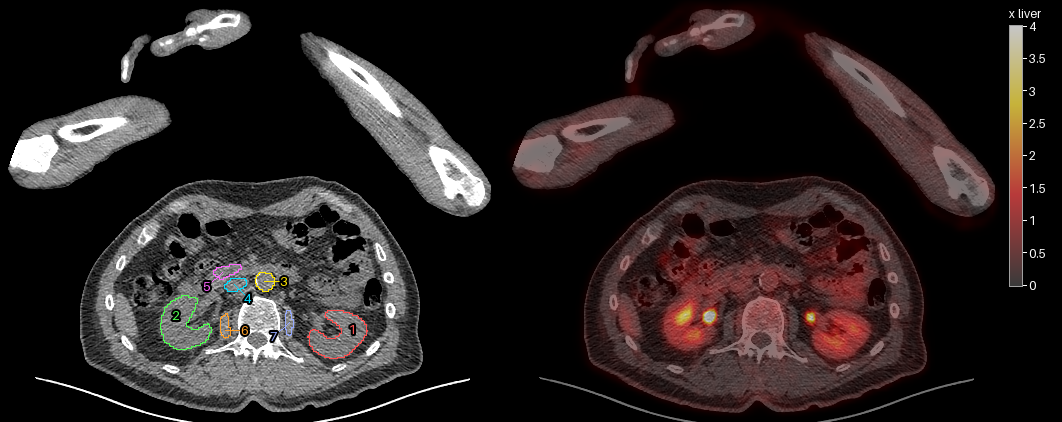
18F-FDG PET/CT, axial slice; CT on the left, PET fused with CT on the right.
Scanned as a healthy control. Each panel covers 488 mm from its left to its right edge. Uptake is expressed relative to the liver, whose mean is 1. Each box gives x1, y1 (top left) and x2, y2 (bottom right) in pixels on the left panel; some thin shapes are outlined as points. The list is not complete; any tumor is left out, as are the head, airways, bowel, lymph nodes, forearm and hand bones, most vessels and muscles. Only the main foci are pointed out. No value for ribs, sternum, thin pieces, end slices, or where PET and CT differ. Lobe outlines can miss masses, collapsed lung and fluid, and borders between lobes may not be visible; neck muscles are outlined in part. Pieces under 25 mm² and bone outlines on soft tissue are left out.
Abdomen.
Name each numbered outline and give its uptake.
1: left kidney, mean uptake 1.3 times the liver's
2: right kidney, mean uptake 1.5 times the liver's
3: aorta, mean uptake 0.7 times the liver's
4: inferior vena cava
5: pancreas
6: right psoas
7: left psoas
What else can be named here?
Liver: x1=115 y1=292 x2=139 y2=339
Left deep back muscles: x1=261 y1=358 x2=324 y2=394; mean uptake 0.2 times the liver's
Right deep back muscles: x1=186 y1=355 x2=248 y2=394; mean uptake 0.2 times the liver's
Right humerus: x1=19 y1=159 x2=42 y2=172
Vertebra: outline 254,298 274,302 279,315 277,338 292,356 302,361 282,354 269,357 265,347 254,358 254,350 257,352 268,343 268,338 256,331 245,339 250,347 245,347 242,354 235,355 233,349 206,352 224,347 238,337 241,305; mean uptake 0.6 times the liver's
Right ribs: x1=138 y1=227 x2=151 y2=243 and x1=117 y1=256 x2=123 y2=270 and x1=106 y1=295 x2=113 y2=309 and x1=121 y1=336 x2=131 y2=349 and x1=163 y1=365 x2=177 y2=372
Left ribs: x1=377 y1=244 x2=385 y2=260 and x1=385 y1=273 x2=393 y2=283 and x1=386 y1=304 x2=394 y2=317 and x1=366 y1=342 x2=379 y2=355 and x1=332 y1=365 x2=345 y2=371
On PET there is increased uptake at x1=302 y1=312 x2=310 y2=322, in or next to the left kidney (peak above 4 times the liver's mean, the top of the scale). On PET there is increased uptake at x1=172 y1=306 x2=187 y2=324 and x1=198 y1=309 x2=212 y2=323, in or next to the right kidney (highest among them: peak above 4 times the liver's mean, the top of the scale).